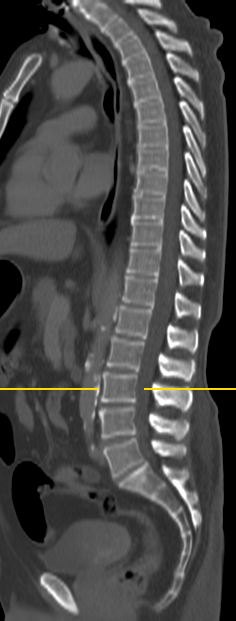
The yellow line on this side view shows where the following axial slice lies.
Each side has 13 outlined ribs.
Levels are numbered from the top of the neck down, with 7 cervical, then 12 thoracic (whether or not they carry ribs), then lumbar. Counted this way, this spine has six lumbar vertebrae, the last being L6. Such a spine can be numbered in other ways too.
The line crosses the L4 vertebral body.
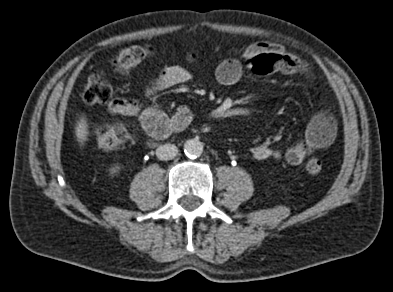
Transverse CT slice, soft-tissue window.
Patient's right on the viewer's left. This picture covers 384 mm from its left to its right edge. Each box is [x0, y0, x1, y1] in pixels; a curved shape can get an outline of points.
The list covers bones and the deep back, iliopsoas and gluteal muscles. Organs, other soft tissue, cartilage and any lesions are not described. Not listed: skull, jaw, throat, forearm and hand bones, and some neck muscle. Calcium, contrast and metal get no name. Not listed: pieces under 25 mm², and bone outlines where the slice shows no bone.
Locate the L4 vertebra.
Outline 184,162 208,166 212,179 209,200 213,207 231,219 228,223 208,212 196,215 191,221 191,251 187,249 189,238 183,215 136,220 166,206 170,194 170,170.
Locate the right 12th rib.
At [58, 176, 63, 184].
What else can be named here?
Right psoas: [131, 165, 163, 207]
Left psoas: [217, 167, 251, 207]
Right deep back muscles: [121, 222, 185, 260]
Left deep back muscles: [197, 224, 257, 263]